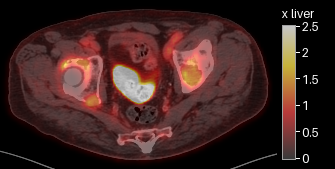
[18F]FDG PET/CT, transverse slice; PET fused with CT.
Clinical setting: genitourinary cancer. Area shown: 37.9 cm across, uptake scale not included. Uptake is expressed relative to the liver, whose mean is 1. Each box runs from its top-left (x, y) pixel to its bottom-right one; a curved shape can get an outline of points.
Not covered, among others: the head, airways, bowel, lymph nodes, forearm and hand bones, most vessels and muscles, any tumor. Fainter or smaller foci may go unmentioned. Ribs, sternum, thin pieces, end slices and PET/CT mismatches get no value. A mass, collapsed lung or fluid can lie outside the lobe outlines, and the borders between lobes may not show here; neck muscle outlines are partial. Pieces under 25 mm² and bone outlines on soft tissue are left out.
Pelvic level.
The bladder is at (108, 33) to (157, 53), up to 0.6 x liver. Left external iliac or femoral artery at (171, 31) to (182, 41). Right external iliac or femoral artery: (80, 37) to (89, 45). The left external iliac or femoral vein is at (163, 39) to (174, 58). Right external iliac or femoral vein at (90, 40) to (100, 50). The left gluteus maximus is at (174, 96) to (241, 142), about 0.2 x liver. Right gluteus maximus outline (34, 101) (46, 107) (78, 112) (88, 117) (111, 133) (115, 144) (112, 148) (104, 147) (39, 116) (32, 108): about 0.2 x liver. The left gluteus medius is at (202, 43) to (247, 100), about 0.2 x liver. Right gluteus medius (22, 63) to (56, 104): about 0.3 x liver. Left gluteus minimus (204, 41) to (227, 87): about 0.3 x liver. Right gluteus minimus at outline (47, 73) (55, 78) (63, 92) (73, 98) (71, 99) (59, 95) (48, 83) (46, 79). The left iliopsoas muscle is at (179, 25) to (217, 48), about 0.2 x liver. The right iliopsoas muscle is at (56, 40) to (87, 58), about 0.3 x liver. Left iliac bone and acetabulum (172, 39) to (213, 92): about 0.9 x liver. The right iliac bone and acetabulum are at (63, 55) to (102, 103), about 0.5 x liver. Sacrum (117, 127) to (171, 152): about 0.4 x liver. The right femur is at (62, 67) to (81, 85).
Further areas of uptake in the abdomen or pelvis: (113, 66) to (153, 102); peak above the display maximum of 2.5 x liver.